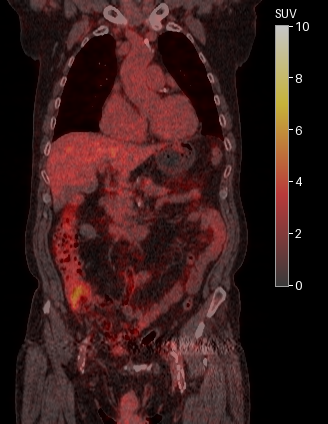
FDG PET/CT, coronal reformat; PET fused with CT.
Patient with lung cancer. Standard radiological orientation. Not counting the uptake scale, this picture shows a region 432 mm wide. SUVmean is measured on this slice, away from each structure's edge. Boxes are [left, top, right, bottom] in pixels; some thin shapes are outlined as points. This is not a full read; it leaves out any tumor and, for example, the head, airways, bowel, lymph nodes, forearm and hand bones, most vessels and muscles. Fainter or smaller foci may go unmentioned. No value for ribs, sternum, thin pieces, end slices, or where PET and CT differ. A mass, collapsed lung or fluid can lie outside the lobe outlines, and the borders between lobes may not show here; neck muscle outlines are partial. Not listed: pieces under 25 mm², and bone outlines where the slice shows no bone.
The plane lies in the middle of the trunk.
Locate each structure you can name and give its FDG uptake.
Urinary bladder at [114, 347, 126, 355]. Gallbladder, [68, 193, 83, 203], SUVmean 2.4. Liver [47, 131, 161, 211]: SUVmean 2.7. Right middle lobe [54, 92, 108, 136]: SUVmean 0.5. Left upper lobe [158, 32, 221, 136]: SUVmean 0.6. The right upper lobe is at [61, 34, 114, 98], SUVmean 0.6. Pancreas [108, 193, 133, 224] and [144, 178, 168, 196]: SUVmean 2.0. Stomach, [155, 143, 194, 175], SUVmean 1.0. Left thyroid lobe at [137, 9, 141, 25] and [142, 0, 147, 10]. The right thyroid lobe is at [121, 0, 136, 25], SUVmean 1.4. Myocardium, outline 169,94 182,94 188,98 198,118 198,125 194,132 176,140 160,138 152,134 150,130 150,122 156,129 164,133 179,133 190,125 188,111 180,100 162,102 161,99, SUVmean 1.9. The right atrium is at [101, 92, 144, 138], SUVmean 2.2. The left ventricle is at [148, 101, 189, 132], SUVmean 2.2. Aorta [120, 43, 154, 110]: SUVmean 2.2. The left external iliac or femoral artery is at outline 167,341 173,341 180,355 180,359 182,360 183,382 180,382 178,378 176,358 172,354. The right external iliac or femoral artery is at [77, 336, 89, 372]. Left femoral vein: [167, 351, 177, 376]. Portal and splenic vein at [118, 189, 131, 196] and [98, 165, 105, 172] and [144, 191, 147, 194]. Pulmonary artery [145, 66, 163, 87]: SUVmean 2.2. The left gluteus minimus is at [218, 304, 222, 310]. The left iliopsoas is at [180, 296, 210, 339] and [185, 351, 202, 376], SUVmean 0.8. Right iliopsoas [52, 317, 74, 363]: SUVmean 0.6. Left ilium, [206, 285, 225, 316], SUVmean 1.1. Left pubic bone near the pubic tubercle: [134, 364, 150, 370]. Left hip bone: [195, 321, 203, 339]. Right ilium: [42, 300, 49, 314]. Right pubic bone near the pubic tubercle: [122, 366, 126, 369]. Left clavicle [147, 2, 167, 29]: SUVmean 0.8. Right clavicle [103, 6, 125, 23]: SUVmean 0.9. The right ribs are at [93, 26, 107, 35] and [81, 38, 86, 46] and [68, 56, 74, 67] and [60, 77, 65, 85] and [54, 98, 59, 108] and [51, 118, 55, 127] and [44, 141, 49, 155] and [42, 171, 48, 181]. Left ribs at [167, 23, 180, 31] and [187, 34, 193, 42] and [199, 53, 204, 63] and [207, 73, 213, 82] and [214, 96, 218, 104] and [219, 114, 225, 125] and [224, 137, 231, 149] and [224, 165, 231, 175].
There is also increased uptake at [70, 285, 86, 307] (peak SUV 5.6 in this picture), outside the named organs.